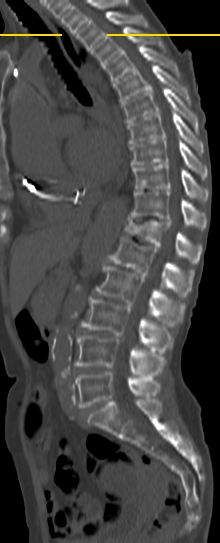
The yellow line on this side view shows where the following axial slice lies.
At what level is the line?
The line crosses the T3 vertebral body.
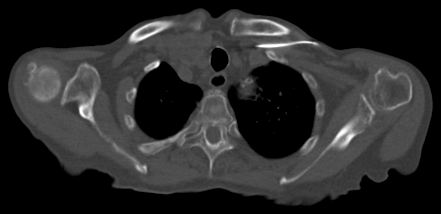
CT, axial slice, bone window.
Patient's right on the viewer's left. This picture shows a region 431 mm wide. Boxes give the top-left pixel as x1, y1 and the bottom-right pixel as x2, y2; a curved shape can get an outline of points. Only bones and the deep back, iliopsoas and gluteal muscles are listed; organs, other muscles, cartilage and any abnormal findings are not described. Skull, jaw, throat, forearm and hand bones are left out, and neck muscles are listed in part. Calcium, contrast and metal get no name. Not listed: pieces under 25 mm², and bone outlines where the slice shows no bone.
| Structure | Location |
|---|---|
| T3 vertebra | x1=197 y1=94 x2=232 y2=123 |
| part of T4 | outline 203,125 206,125 206,138 211,144 220,138 220,125 226,127 227,136 236,144 222,150 213,159 210,172 210,159 201,146 180,147 183,140 198,133 |
| left 1st rib | x1=267 y1=47 x2=287 y2=63 |
| left 2nd rib | x1=302 y1=73 x2=316 y2=89 |
| left 3rd rib | x1=316 y1=100 x2=323 y2=116 |
| left 4th rib | x1=300 y1=136 x2=316 y2=155 and x1=229 y1=121 x2=239 y2=134 |
| right 1st rib | x1=145 y1=60 x2=159 y2=72 |
| right 2nd rib | x1=126 y1=88 x2=136 y2=103 |
| right 3rd rib | x1=125 y1=116 x2=135 y2=129 |
| right 4th rib | outline 195,120 196,128 187,133 179,143 174,141 155,153 139,149 142,144 175,136 |
| left clavicle | x1=232 y1=18 x2=290 y2=35 |
| right clavicle | x1=128 y1=21 x2=175 y2=44 |
| left humerus | x1=368 y1=67 x2=412 y2=110 |
| right humerus | x1=25 y1=62 x2=62 y2=103 |
| left scapula | outline 362,94 375,110 371,121 343,150 328,150 303,174 282,183 282,175 293,177 312,164 356,112 |
| right scapula | outline 81,63 87,63 97,73 98,87 93,106 99,129 112,135 111,139 141,164 146,164 144,173 111,148 111,144 78,113 75,101 61,104 63,88 77,73 |
| left deep back muscles | x1=216 y1=151 x2=246 y2=173 |
| right deep back muscles | x1=174 y1=148 x2=206 y2=172 |